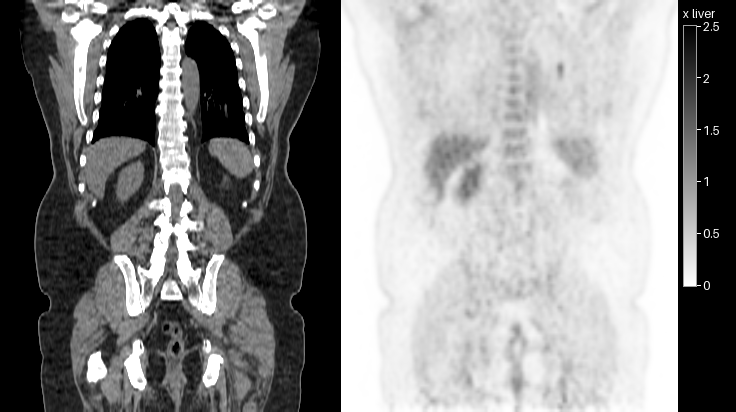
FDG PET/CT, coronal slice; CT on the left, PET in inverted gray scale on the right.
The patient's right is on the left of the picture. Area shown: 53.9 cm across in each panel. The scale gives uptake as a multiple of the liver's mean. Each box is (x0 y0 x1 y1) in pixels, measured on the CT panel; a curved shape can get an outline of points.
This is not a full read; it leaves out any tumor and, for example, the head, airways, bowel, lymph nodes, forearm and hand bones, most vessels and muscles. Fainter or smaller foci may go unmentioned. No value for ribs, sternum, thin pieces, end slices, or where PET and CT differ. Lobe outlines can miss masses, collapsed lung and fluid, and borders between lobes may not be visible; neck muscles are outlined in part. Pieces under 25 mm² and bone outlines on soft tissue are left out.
The plane lies in the back part of the trunk.
Left kidney: (224 175 227 180). The right kidney is at (116 162 144 202), mean uptake 1.2 times the liver's. The liver is at (86 137 145 199), mean uptake on this slice 1.1 times the whole liver's mean. Left lower lobe, (196 59 249 143), mean uptake 0.4 times the liver's. The right lower lobe is at (92 59 159 146), mean uptake 0.5 times the liver's. The left upper lobe is at (186 22 235 68), mean uptake 0.3 times the liver's. Right upper lobe (107 19 159 71): mean uptake 0.3 times the liver's. The spleen is at (208 137 253 177), mean uptake 0.8 times the liver's. Aorta (182 56 200 114): mean uptake 0.8 times the liver's. Left deep back muscles: (179 0 191 8). The right deep back muscles are at (148 0 163 8) and (144 240 145 249). Left gluteus maximus, (234 290 273 380) and (244 403 255 411), mean uptake 0.3 times the liver's. The right gluteus maximus is at (73 293 97 361), mean uptake 0.3 times the liver's. The left gluteus medius is at (217 262 243 317), mean uptake 0.3 times the liver's. Right gluteus medius, (94 262 124 314), mean uptake 0.4 times the liver's. Left psoas at (193 190 202 205). Left ilium (200 256 223 314): mean uptake 0.5 times the liver's. The left hip bone is at (203 340 222 386), mean uptake 0.3 times the liver's. Right ilium, (115 256 141 314), mean uptake 0.6 times the liver's. The right hip bone is at (125 340 145 389), mean uptake 0.3 times the liver's. Sacrum (138 268 160 308) and (180 268 201 308) and (161 281 181 299): mean uptake 0.5 times the liver's. Left clavicle, (233 0 254 11), mean uptake 0.4 times the liver's. Right clavicle, (84 0 105 15), mean uptake 0.6 times the liver's. The right femur is at (87 353 106 380). The left humerus is at (258 3 275 21). Right humerus: (62 6 79 24). Left scapula outline 253,12 264,25 258,31 259,52 264,53 265,56 268,87 268,99 263,121 257,121 261,91 257,77 255,56 248,37 244,33 239,33 238,27 238,25 243,25 246,19 253,15 and (254 0 271 8): mean uptake 0.3 times the liver's. The right scapula is at outline 66,0 84,0 83,11 85,12 85,15 88,16 89,19 91,19 94,25 100,25 100,33 98,33 97,36 92,37 91,43 87,47 85,59 85,83 82,97 83,111 86,119 85,124 81,124 74,99 74,56 76,44 73,34 71,33 74,25 76,25 77,22 79,22 80,19 83,18 84,12 78,11 78,9 74,8 73,5 66,5, mean uptake 0.4 times the liver's. Vertebrae (parts of 17 levels) (162 3 182 15) and (149 6 167 21) and (175 9 195 24) and (162 28 179 43) and (163 44 179 58) and (162 59 180 71) and (162 72 179 83) and (161 84 181 96) and (159 97 181 111) and (159 109 185 124) and (158 128 186 143) and (159 144 185 161) and (163 159 190 180) and (173 178 188 193) and (165 181 169 193) and (150 197 169 221) and (180 200 191 214) and (154 212 171 242) and (174 215 202 239) and (154 234 167 255) and (177 234 197 255) and (151 250 164 267) and (177 253 190 267): mean uptake 0.8 times the liver's. Right ribs at (125 9 148 18) and (110 25 117 33) and (157 25 161 33) and (103 41 110 49) and (99 56 105 65) and (97 75 102 86) and (95 94 100 102) and (93 109 97 124) and (86 131 91 143) and (80 156 85 164) and (79 184 83 193) and (92 200 94 205). The left ribs are at (196 12 211 18) and (181 25 185 33) and (220 25 228 36) and (231 44 238 52) and (236 59 241 68) and (239 78 244 90) and (243 97 248 108) and (245 115 251 124) and (249 131 254 143) and (255 156 259 164) and (255 181 258 189) and (243 203 246 205).